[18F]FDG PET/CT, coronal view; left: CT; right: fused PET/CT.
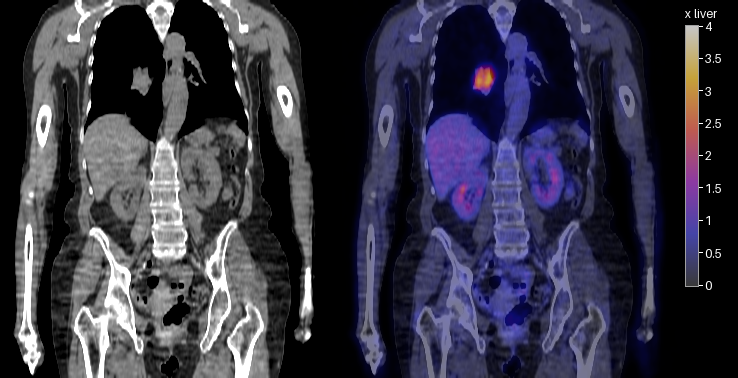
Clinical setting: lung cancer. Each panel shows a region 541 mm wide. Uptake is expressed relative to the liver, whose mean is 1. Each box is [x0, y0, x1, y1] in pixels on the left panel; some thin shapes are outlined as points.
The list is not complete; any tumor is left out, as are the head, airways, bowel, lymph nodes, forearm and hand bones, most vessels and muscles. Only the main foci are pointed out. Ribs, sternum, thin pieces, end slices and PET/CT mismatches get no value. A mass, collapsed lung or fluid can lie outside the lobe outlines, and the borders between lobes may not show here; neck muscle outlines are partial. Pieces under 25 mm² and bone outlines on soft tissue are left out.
The plane lies in the middle of the trunk.
Structures:
- Right adrenal gland: [141, 147, 146, 155]
- Left kidney: [181, 147, 221, 208]; mean uptake 1.1 times the liver's
- Right kidney: [110, 169, 144, 221]; mean uptake 1.2 times the liver's
- Liver: [85, 116, 146, 199]; here 1.0 times the whole liver's mean
- Left lower lobe: [178, 50, 246, 136] and [185, 66, 189, 74]; mean uptake 0.2 times the liver's
- Right lower lobe: outline 159,47 162,47 160,55 164,62 163,77 159,81 162,118 156,128 155,140 151,140 150,136 141,133 138,127 131,124 131,116 124,115 123,111 105,111 104,115 97,115 96,118 92,118 86,127 92,103 95,103 100,97 114,97 115,94 127,94 128,91 129,94 135,91 141,100 148,96 150,87 155,80 155,75 153,66 145,59 151,53 156,53; mean uptake 0.3 times the liver's
- Right middle lobe: [92, 78, 131, 102]; mean uptake 0.2 times the liver's
- Left upper lobe: [169, 0, 230, 52]; mean uptake 0.1 times the liver's
- Right upper lobe: [92, 6, 160, 83]; mean uptake 0.2 times the liver's
- Pancreas: [208, 147, 218, 155]
- Spleen: [219, 125, 245, 146]; mean uptake 0.5 times the liver's
- Stomach: [185, 125, 214, 143]; mean uptake 0.7 times the liver's
- Aorta: [164, 34, 187, 140]; mean uptake 0.7 times the liver's
- Right iliac vein: [139, 253, 144, 261]
- Pulmonary artery: [186, 53, 198, 65]
- Right deep back muscles: [140, 0, 150, 2]
- Left gluteus medius: [227, 231, 263, 302]; mean uptake 0.3 times the liver's
- Right gluteus medius: [71, 237, 100, 311]; mean uptake 0.3 times the liver's
- Left gluteus minimus: [230, 284, 238, 302]
- Right gluteus minimus: outline 105,262 109,269 109,280 102,305 98,305 97,308 88,308 97,299; mean uptake 0.4 times the liver's
- Left psoas: [180, 175, 200, 236]; mean uptake 0.3 times the liver's
- Left iliacus: [211, 241, 215, 249]
- Right psoas: [131, 187, 150, 246]; mean uptake 0.3 times the liver's
- Right iliopsoas: [111, 244, 132, 265]
- Left ilium, acetabulum and ischium: outline 228,222 236,222 236,227 229,234 223,259 230,308 226,318 221,322 219,333 211,344 210,349 201,352 199,344 207,330 208,312 214,290 211,278 207,274 207,262 216,252 218,237; mean uptake 0.4 times the liver's
- Right ilium, acetabulum and ischium: outline 92,228 100,228 103,231 107,237 109,252 118,262 118,265 123,266 129,272 127,293 132,306 134,333 143,344 141,352 137,352 135,349 133,337 129,331 117,321 116,309 112,308 111,305 106,305 105,300 111,274 110,262 97,237 92,236 90,233; mean uptake 0.5 times the liver's
- Sacrum: [154, 250, 185, 258]
- Left femur: [228, 303, 263, 377]; mean uptake 0.2 times the liver's
- Right femur: [74, 303, 120, 377]; mean uptake 0.3 times the liver's
- Left humerus: [277, 87, 292, 115]; mean uptake 0.2 times the liver's
- Right humerus: [37, 106, 50, 146]; mean uptake 0.2 times the liver's
- Left scapula: outline 219,0 231,0 229,5 233,6 234,9 237,9 239,12 240,24 246,25 247,30 240,33 237,12 232,11 232,9 228,8 224,2 219,2
- Right scapula: outline 78,0 81,0 80,5 84,12 88,12 89,9 96,9 97,6 103,6 109,0 112,0 112,2 110,5 104,5 103,8 99,8 98,11 91,11 85,21 81,22 79,25 79,40 68,40 68,34 76,33 80,21 79,12 75,8 75,3
- Vertebrae (parts of 9 levels): [148, 0, 171, 8] and [150, 6, 169, 27] and [157, 28, 167, 36] and [157, 137, 168, 146] and [153, 147, 175, 165] and [151, 166, 178, 183] and [150, 187, 178, 205] and [152, 209, 181, 227] and [152, 228, 186, 246]; mean uptake 0.6 times the liver's
- Right ribs: [105, 9, 112, 15] and [145, 9, 150, 18] and [94, 22, 99, 30] and [91, 34, 94, 46] and [89, 56, 92, 65] and [88, 72, 91, 83] and [86, 100, 90, 115] and [80, 128, 83, 143] and [83, 159, 85, 168] and [89, 187, 91, 193]
- Left ribs: [204, 0, 210, 5] and [170, 6, 174, 15] and [218, 12, 223, 18] and [224, 25, 227, 30] and [228, 41, 233, 52] and [232, 62, 235, 71] and [235, 81, 239, 93] and [245, 109, 248, 118] and [248, 137, 251, 149] and [246, 169, 248, 174]
Increased uptake in or close to the right kidney lies at [120, 187, 121, 193]; peak uptake 2.1 times the liver's mean.
A focus of increased uptake lies in the right lung field, in or next to the right lower lobe, at [132, 66, 152, 90]; peak uptake 3.2 times the liver's mean.